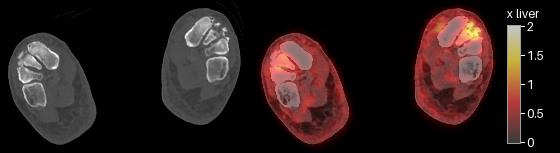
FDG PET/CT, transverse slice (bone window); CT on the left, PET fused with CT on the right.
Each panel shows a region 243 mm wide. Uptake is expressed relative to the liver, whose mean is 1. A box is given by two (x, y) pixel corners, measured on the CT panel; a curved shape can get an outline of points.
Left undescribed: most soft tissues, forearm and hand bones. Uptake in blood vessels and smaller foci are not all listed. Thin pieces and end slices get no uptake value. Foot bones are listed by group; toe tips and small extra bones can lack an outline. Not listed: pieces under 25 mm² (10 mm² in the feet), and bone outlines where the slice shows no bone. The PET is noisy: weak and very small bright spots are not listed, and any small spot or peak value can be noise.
Ankle or foot level.
Anatomy and uptake:
Left tarsal bones: (185, 17)-(230, 82); about 0.2 x liver outside the focus
Right tarsal bones: (17, 41)-(59, 106); about 0.2 x liver
There is a focus of increased uptake in the left tarsal bones (up to 1.5 x liver), at (206, 19)-(229, 40). Blood vessels and other physiologic uptake can look like this, as can disease.